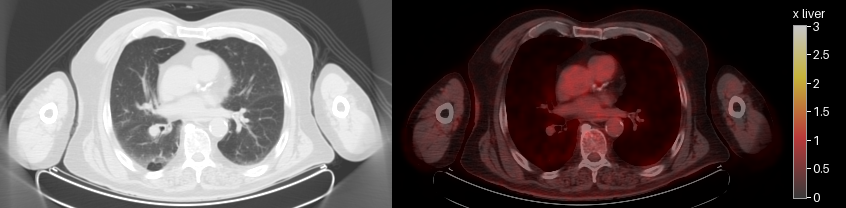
18F-FDG PET/CT, axial view (lung window); CT on the left, PET fused with CT on the right.
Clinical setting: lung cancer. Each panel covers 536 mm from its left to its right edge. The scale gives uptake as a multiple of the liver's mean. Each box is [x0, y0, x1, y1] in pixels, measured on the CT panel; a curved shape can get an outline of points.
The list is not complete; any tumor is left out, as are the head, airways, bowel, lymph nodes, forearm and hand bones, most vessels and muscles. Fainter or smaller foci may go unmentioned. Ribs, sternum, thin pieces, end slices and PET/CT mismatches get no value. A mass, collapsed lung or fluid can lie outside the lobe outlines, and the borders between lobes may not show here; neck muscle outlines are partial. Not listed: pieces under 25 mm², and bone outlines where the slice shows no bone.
Chest.
On this slice:
Left lower lobe: [217, 92, 283, 166]; mean uptake 0.3 times the liver's
Right lower lobe: [114, 118, 181, 170]; mean uptake 0.4 times the liver's
Right middle lobe: [110, 59, 166, 129]; mean uptake 0.3 times the liver's
Left upper lobe: [197, 36, 282, 109]; mean uptake 0.2 times the liver's
Right upper lobe: [118, 35, 184, 63]; mean uptake 0.1 times the liver's
Left atrium: [176, 96, 211, 116]; mean uptake 0.7 times the liver's
Aorta: [164, 66, 196, 95] and [209, 118, 227, 136]; mean uptake 0.8 times the liver's
Main pulmonary artery: [192, 56, 218, 80]
Left deep back muscles: [203, 169, 234, 184]; mean uptake 0.4 times the liver's
Right deep back muscles: [162, 169, 194, 186]; mean uptake 0.3 times the liver's
Left humerus: [333, 96, 348, 117]; mean uptake 0.2 times the liver's
Right humerus: [40, 103, 57, 123]; mean uptake 0.1 times the liver's
Sternum: [175, 26, 206, 37]
Vertebrae (parts of two levels): [177, 126, 220, 172] and [196, 170, 200, 181]; mean uptake 0.7 times the liver's
Right ribs: [103, 105, 111, 133] and [117, 152, 135, 170] and [145, 171, 161, 178]
Left ribs: [250, 34, 265, 47] and [282, 82, 290, 106] and [275, 132, 287, 156] and [244, 166, 267, 176]